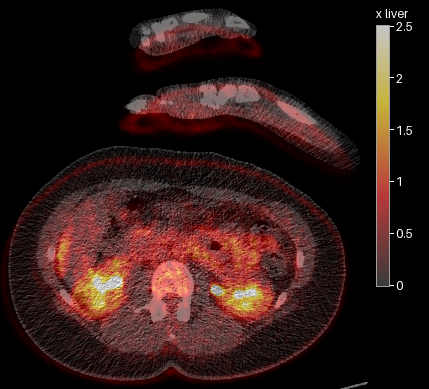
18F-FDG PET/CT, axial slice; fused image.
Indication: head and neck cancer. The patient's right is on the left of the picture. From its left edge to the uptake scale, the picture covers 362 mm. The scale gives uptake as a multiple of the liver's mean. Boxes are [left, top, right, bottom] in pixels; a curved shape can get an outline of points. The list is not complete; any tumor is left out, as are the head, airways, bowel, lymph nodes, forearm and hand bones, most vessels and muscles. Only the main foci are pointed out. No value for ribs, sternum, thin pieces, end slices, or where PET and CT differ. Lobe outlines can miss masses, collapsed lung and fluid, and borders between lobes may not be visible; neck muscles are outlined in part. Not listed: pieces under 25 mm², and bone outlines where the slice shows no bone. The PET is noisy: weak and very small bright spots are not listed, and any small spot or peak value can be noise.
The slice passes through the abdomen.
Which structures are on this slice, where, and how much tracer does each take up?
| Structure | Location | Uptake |
|---|---|---|
| gallbladder | [104, 192, 127, 220] | mean uptake 0.3 times the liver's |
| left kidney | [221, 270, 273, 317] | mean uptake 1.4 times the liver's |
| right kidney | [87, 263, 135, 311] | mean uptake 2.1 times the liver's |
| liver | [56, 194, 109, 295] | mean uptake on this slice 0.6 times the whole liver's mean |
| pancreas | [135, 224, 173, 245] | mean uptake 0.7 times the liver's |
| stomach | [153, 203, 212, 220] | mean uptake 0.3 times the liver's |
| aorta | [171, 244, 186, 259] | - |
| inferior vena cava | [142, 246, 164, 260] | mean uptake 0.8 times the liver's |
| left deep back muscles | [180, 314, 236, 353] | mean uptake 0.3 times the liver's |
| right deep back muscles | [103, 314, 165, 352] | mean uptake 0.3 times the liver's |
| left psoas | [195, 273, 208, 303] | - |
| right psoas | [135, 273, 148, 301] | mean uptake 0.3 times the liver's |
| vertebrae (parts of two levels) | [147, 262, 193, 320] and [160, 308, 165, 318] and [177, 308, 182, 320] | mean uptake 1.0 times the liver's |
| right ribs | [48, 247, 54, 259] and [61, 290, 72, 305] | - |
| left ribs | [296, 253, 303, 267] and [275, 293, 285, 307] | - |
Increased uptake in or close to the left kidney lies at [211, 285, 223, 295], [234, 288, 257, 298] and [242, 302, 247, 307]; brightest of these: peak above 2.5 times the liver's mean, the top of the scale. On PET there is increased uptake at [91, 275, 122, 294], in or next to the right kidney (peak above 2.5 times the liver's mean, the top of the scale).